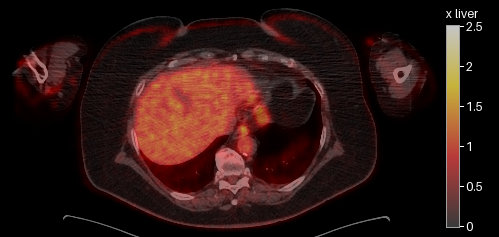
[18F]FDG PET/CT, axial view; PET fused with CT.
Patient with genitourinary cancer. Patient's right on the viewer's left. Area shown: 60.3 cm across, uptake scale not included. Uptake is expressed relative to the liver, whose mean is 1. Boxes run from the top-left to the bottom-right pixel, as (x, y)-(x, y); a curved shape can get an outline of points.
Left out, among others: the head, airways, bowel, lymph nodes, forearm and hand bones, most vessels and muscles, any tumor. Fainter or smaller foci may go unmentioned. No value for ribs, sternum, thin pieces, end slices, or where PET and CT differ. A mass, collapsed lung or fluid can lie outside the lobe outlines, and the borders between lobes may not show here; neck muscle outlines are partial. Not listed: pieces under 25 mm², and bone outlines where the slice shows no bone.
Level of the lung bases and upper abdomen.
| Structure | Location | Uptake |
|---|---|---|
| liver | (134, 65)-(244, 164) | mean uptake on this slice 1.1 times the whole liver's mean |
| left lower lobe | (253, 103)-(320, 183) | mean uptake 0.2 times the liver's |
| right lower lobe | outline (222, 136) (227, 137) (214, 151) (214, 165) (210, 180) (206, 185) (192, 192) (181, 192) (166, 186) (154, 175) (143, 157) (143, 155) (154, 164) (162, 166) (182, 164) (194, 158) (216, 138) | mean uptake 0.4 times the liver's |
| left upper lobe | (306, 81)-(319, 102) | - |
| aorta | (238, 137)-(256, 156) | mean uptake 0.9 times the liver's |
| inferior vena cava | (217, 115)-(235, 134) | mean uptake 0.9 times the liver's |
| left deep back muscles | (239, 187)-(275, 202) | mean uptake 0.3 times the liver's |
| right deep back muscles | (194, 191)-(230, 208) | mean uptake 0.3 times the liver's |
| left humerus | (393, 65)-(411, 82) | mean uptake 0.3 times the liver's |
| right humerus | (28, 53)-(47, 82) | mean uptake 0.4 times the liver's |
| vertebrae (parts of three levels) | (220, 151)-(242, 164) and (223, 171)-(242, 176) and (239, 177)-(247, 181) and (220, 180)-(248, 192) and (232, 200)-(236, 203) | - |
| right ribs | (137, 80)-(144, 95) and (131, 130)-(138, 153) and (215, 172)-(220, 180) and (171, 192)-(193, 199) | - |
| left ribs | (283, 58)-(296, 66) and (314, 81)-(322, 97) and (321, 126)-(325, 147) and (245, 169)-(249, 175) and (278, 177)-(303, 190) | - |